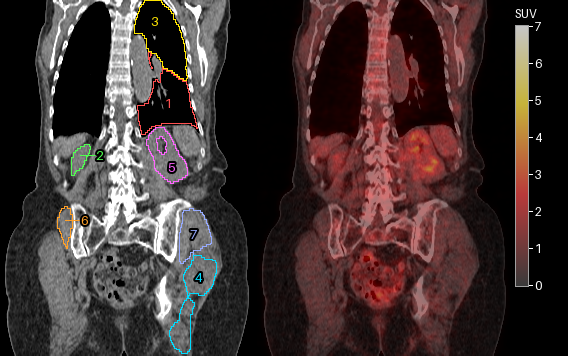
FDG PET/CT, coronal view; CT on the left, PET fused with CT on the right.
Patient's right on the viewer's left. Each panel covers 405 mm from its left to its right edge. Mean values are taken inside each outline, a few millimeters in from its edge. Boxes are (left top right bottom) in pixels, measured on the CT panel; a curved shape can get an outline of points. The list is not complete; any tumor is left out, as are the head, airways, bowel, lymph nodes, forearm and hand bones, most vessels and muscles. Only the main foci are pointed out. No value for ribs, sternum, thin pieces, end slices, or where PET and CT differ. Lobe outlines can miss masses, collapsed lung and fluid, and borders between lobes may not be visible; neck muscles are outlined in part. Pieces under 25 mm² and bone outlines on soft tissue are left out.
The plane lies in the back part of the trunk.
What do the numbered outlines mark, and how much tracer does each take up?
1: lower lobe of the left lung, mean SUV 0.6
2: right kidney, mean SUV 1.6
3: upper lobe of the left lung, mean SUV 0.4
4: left gluteus maximus, mean SUV 0.7
5: left kidney, mean SUV 2.2
6: right gluteus medius, mean SUV 0.8
7: left gluteus medius, mean SUV 0.8
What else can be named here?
Liver: (54 133 86 156); mean SUV 1.5
Lower lobe of the right lung: (52 51 108 134); mean SUV 0.4
Upper lobe of the right lung: (63 2 110 63); mean SUV 0.4
Spleen: (172 124 199 155); mean SUV 1.6
Aorta: (130 36 151 104); mean SUV 1.1
Pulmonary artery: (154 58 161 72)
Right paraspinal muscles: (89 163 107 207); mean SUV 1.1
Right gluteus maximus: (36 230 84 355); mean SUV 0.6
Left iliac bone: (157 199 190 261); mean SUV 1.1
Left pelvic bone: (155 274 170 319); mean SUV 0.9
Right iliac bone: (71 202 86 258); mean SUV 1.1
Sacrum: (108 217 158 252) and (84 215 110 254); mean SUV 1.2
Left scapula: outline 184,2 186,2 189,6 197,6 198,4 200,6 200,12 197,19 197,23 198,24 198,44 200,47 202,47 204,51 204,55 206,58 206,74 203,82 203,85 201,85 201,69 199,65 199,56 196,44 196,39 198,33 196,21 193,13 191,12 189,8 187,8 185,6; mean SUV 0.9
Right scapula: outline 53,0 61,0 61,1 63,4 74,4 75,3 75,2 78,2 79,1 79,0 80,0 80,1 79,2 78,5 76,5 75,6 73,6 72,5 71,6 70,6 69,5 67,7 67,8 66,8 65,9 65,12 64,13 64,20 62,20 59,22 59,33 56,37 56,42 54,45 54,55 53,56 53,65 52,66 50,66 50,60 51,59 50,56 52,53 52,51 53,50 53,47 54,46 54,41 55,40 55,36 57,33 57,30 58,29 58,28 57,27 57,26 58,25 58,22 60,20 60,19 62,19 63,18 63,9 62,8 61,8 61,7 59,5 57,5 57,4 56,3 54,3
Vertebrae (parts of 15 levels): (109 0 121 6) and (129 0 136 14) and (113 13 133 27) and (112 26 131 40) and (111 39 129 51) and (109 52 128 65) and (107 66 129 78) and (108 79 131 91) and (110 92 131 104) and (110 105 114 117) and (125 107 131 117) and (107 120 117 145) and (124 122 131 138) and (112 137 139 164) and (104 139 111 151) and outline 127,152 131,154 131,158 136,163 140,161 140,166 129,164 126,167 128,179 125,181 121,173 118,176 117,183 113,183 113,171 118,168 119,163 124,169 127,166 and (107 154 111 162) and (113 169 134 198) and (108 171 112 179) and (140 178 143 183) and outline 130,185 133,185 133,192 137,197 147,193 147,198 139,199 138,201 134,199 128,211 124,202 120,201 117,211 112,213 112,199 108,198 108,189 112,187 113,199 117,199 119,195 120,197 124,195 128,199 and (104 202 117 220) and outline 132,202 135,204 135,211 137,214 141,214 146,210 149,210 149,213 144,214 143,216 130,216 129,218 126,218 124,212 129,211; mean SUV 1.7
Right ribs: (101 0 108 3) and (76 7 84 20) and (109 9 114 16) and (68 26 72 35) and (62 41 67 50) and (57 56 61 66) and (54 71 58 80) and (51 86 53 93) and (105 90 108 96) and (50 105 53 117) and (104 107 107 113) and (99 127 104 140) and (49 129 51 141) and (54 156 56 164)
Left ribs: (162 0 176 14) and (137 2 139 5) and (133 11 135 20) and (181 26 185 35) and (186 41 189 51) and (187 54 190 65) and (188 69 190 78) and (189 84 192 93) and (191 101 194 110) and (132 107 135 113) and (198 122 202 134) and (135 127 139 136) and (201 148 204 156) and (198 163 201 168)